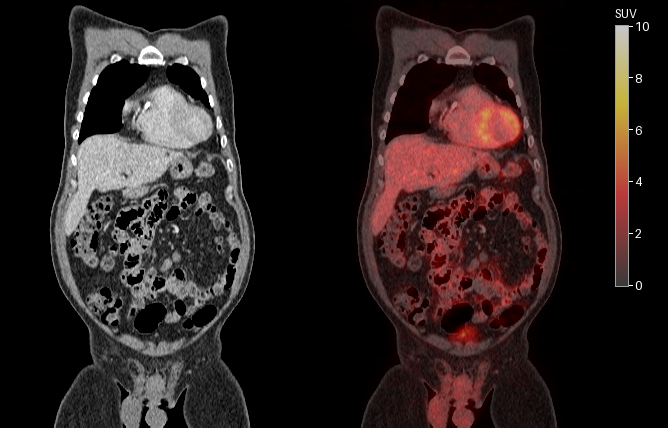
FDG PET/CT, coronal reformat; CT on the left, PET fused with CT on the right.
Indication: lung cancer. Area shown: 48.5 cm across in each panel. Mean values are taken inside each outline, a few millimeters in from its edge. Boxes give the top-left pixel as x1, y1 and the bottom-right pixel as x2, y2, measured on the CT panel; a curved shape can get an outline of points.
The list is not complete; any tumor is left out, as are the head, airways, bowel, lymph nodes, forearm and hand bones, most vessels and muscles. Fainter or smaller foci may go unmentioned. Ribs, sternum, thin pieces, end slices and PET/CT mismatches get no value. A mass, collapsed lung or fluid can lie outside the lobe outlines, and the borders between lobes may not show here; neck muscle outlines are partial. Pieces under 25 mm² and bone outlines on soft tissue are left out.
The plane lies in the front part of the trunk.
| Structure | Location | Uptake |
|---|---|---|
| liver | x1=64 y1=135 x2=182 y2=234 | SUVmean 2.8 |
| right middle lobe | x1=79 y1=90 x2=130 y2=140 | SUVmean 0.4, well below the liver |
| left upper lobe | x1=167 y1=64 x2=209 y2=106 | SUVmean 0.4, well below the liver |
| right upper lobe | x1=92 y1=60 x2=147 y2=93 | SUVmean 0.4, well below the liver |
| stomach | x1=170 y1=156 x2=191 y2=177 and x1=123 y1=184 x2=147 y2=198 | SUVmean 1.9, below the liver |
| myocardium | x1=176 y1=105 x2=212 y2=144 | SUVmean 4.0, above the liver |
| right atrium | x1=122 y1=101 x2=133 y2=115 | - |
| left ventricle | x1=187 y1=115 x2=205 y2=136 | SUVmean 3.3, above the liver |
| right ventricle | x1=136 y1=86 x2=191 y2=147 | SUVmean 2.6, similar to the liver |
| portal and splenic vein | x1=125 y1=171 x2=130 y2=174 | - |
| sternum | x1=139 y1=47 x2=161 y2=65 | - |
| right ribs | x1=111 y1=54 x2=116 y2=63 and x1=93 y1=75 x2=97 y2=85 and x1=84 y1=92 x2=88 y2=104 and x1=77 y1=113 x2=81 y2=121 and x1=73 y1=131 x2=77 y2=138 and x1=71 y1=154 x2=75 y2=164 | - |
| left ribs | x1=200 y1=79 x2=204 y2=87 and x1=209 y1=96 x2=212 y2=106 and x1=216 y1=118 x2=220 y2=129 and x1=221 y1=137 x2=224 y2=145 and x1=227 y1=160 x2=231 y2=168 | - |
There is increased uptake at x1=152 y1=330 x2=160 y2=337 (peak SUV 4.4 in this picture).